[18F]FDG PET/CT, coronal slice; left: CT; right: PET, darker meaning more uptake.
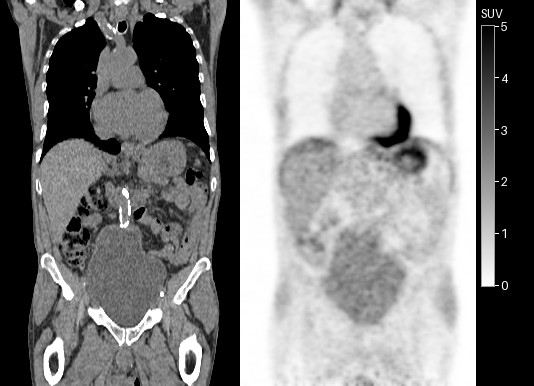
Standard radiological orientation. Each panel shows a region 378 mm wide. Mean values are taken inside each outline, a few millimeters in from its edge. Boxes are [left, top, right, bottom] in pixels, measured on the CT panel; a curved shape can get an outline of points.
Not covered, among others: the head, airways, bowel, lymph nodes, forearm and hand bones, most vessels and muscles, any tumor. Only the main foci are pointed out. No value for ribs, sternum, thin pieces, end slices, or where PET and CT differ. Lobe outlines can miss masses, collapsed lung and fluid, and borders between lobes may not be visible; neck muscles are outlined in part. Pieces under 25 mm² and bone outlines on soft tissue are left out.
The plane lies in the middle of the trunk.
The urinary bladder is at [108, 309, 140, 323], peak SUV 2.9 in this picture. Liver [40, 139, 102, 241] and [105, 156, 111, 160]: SUVmean 1.8. The left lower lobe is at [160, 112, 208, 156], SUVmean 0.5. Right lower lobe, [40, 116, 98, 158] and [100, 139, 119, 153], SUVmean 0.3. The right middle lobe is at [46, 88, 94, 117], SUVmean 0.4. The left upper lobe is at [133, 13, 201, 119], SUVmean 0.3. Right upper lobe [46, 19, 104, 91]: SUVmean 0.3. Pancreas [138, 163, 155, 179]: SUVmean 1.6. Spleen: [196, 159, 198, 164]. Stomach [130, 139, 186, 175]: SUVmean 3.1. Right thyroid lobe: [110, 15, 112, 20]. The myocardium is at outline 156,103 159,103 167,114 165,125 158,136 151,140 136,138 134,133 147,133 157,125 159,111, above SUV 5, the top of the scale. The left atrium is at [96, 94, 146, 132], SUVmean 1.2. The right atrium is at [96, 126, 106, 134]. The left ventricle is at [134, 103, 158, 132], SUVmean 1.4. The aorta is at [108, 49, 136, 74] and [119, 187, 129, 218], SUVmean 1.1. Left external iliac artery at [159, 287, 164, 295]. Right iliac artery at [81, 275, 84, 284]. Right common iliac artery: [121, 225, 125, 226]. Left external iliac vein at [156, 296, 160, 301]. The inferior vena cava is at [95, 129, 111, 140] and [102, 161, 109, 175]. Pulmonary artery [112, 67, 141, 87]: SUVmean 1.1. Left gluteus medius [199, 285, 214, 310]: SUVmean 1.6. Right gluteus medius at [34, 290, 42, 308]. The left gluteus minimus is at [189, 274, 205, 314], SUVmean 1.0. The right gluteus minimus is at [46, 274, 54, 299]. Left iliopsoas outline 189,264 192,264 192,271 186,277 186,280 173,292 169,302 169,310 166,312 162,301 166,281 169,280 171,275 176,274 and [173, 334, 179, 353]: SUVmean 0.8. Right iliopsoas [60, 266, 85, 304] and [63, 322, 75, 349]: SUVmean 0.9. Left acetabulum and pubic bone, outline 154,307 161,309 161,316 158,321 142,331 136,340 127,346 126,328 136,326 145,316 148,309 153,309, SUVmean 0.8. Left ilium, outline 201,257 206,257 209,260 208,269 204,269 197,275 179,304 173,303 177,290 187,280 197,260, SUVmean 0.8. The right pubic bone is at outline 89,305 90,307 101,307 104,314 122,328 123,342 120,346 107,327 102,323 96,323 89,316 87,312, SUVmean 1.0. Right ilium outline 44,253 48,253 54,260 62,280 73,294 71,299 66,299 61,285 55,282 49,270 42,265 40,260: SUVmean 0.9. Left clavicle at [156, 0, 162, 1]. Right clavicle at [74, 0, 83, 10]. Left femur, [179, 334, 200, 385], SUVmean 0.3. Right femur [43, 337, 63, 385]: SUVmean 0.3. The right humerus is at [25, 0, 34, 5]. Vertebra: [114, 2, 120, 5]. The right ribs are at [75, 21, 84, 27] and [60, 28, 69, 35] and [51, 39, 57, 44] and [46, 51, 51, 57] and [43, 66, 48, 72] and [42, 82, 45, 91] and [44, 101, 48, 115] and [40, 124, 45, 138] and [35, 148, 40, 160] and [35, 178, 40, 192]. Left ribs: [156, 13, 165, 18] and [171, 19, 182, 21] and [187, 28, 191, 33] and [193, 41, 198, 48] and [196, 56, 200, 63] and [199, 73, 203, 81] and [199, 94, 205, 106] and [204, 118, 209, 134] and [209, 148, 212, 160] and [211, 176, 215, 190].
A focus of increased uptake lies in the lower neck, right of the midline, at [95, 0, 100, 8]; peak SUV 3.0 in this picture. There is a focus of increased uptake in the lower neck, left of the midline (peak SUV 2.8 in this picture), at [146, 0, 150, 5].